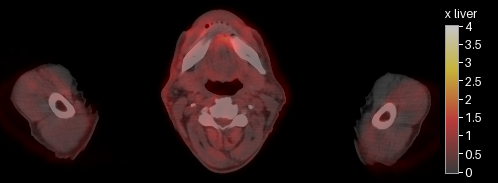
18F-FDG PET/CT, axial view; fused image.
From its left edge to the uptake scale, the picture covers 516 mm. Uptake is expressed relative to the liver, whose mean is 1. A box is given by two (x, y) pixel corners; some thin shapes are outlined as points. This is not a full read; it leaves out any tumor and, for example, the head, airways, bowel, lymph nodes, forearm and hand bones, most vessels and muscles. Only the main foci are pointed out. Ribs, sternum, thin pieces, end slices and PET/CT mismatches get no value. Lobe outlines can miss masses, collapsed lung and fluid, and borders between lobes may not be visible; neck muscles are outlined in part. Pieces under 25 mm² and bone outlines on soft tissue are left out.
Level of the middle cervical spine.
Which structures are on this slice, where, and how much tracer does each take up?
Anatomy and uptake:
- Left humerus: (372, 103)-(395, 128); mean uptake 0.5 times the liver's
- Right humerus: (49, 93)-(74, 118); mean uptake 0.4 times the liver's
- Cervical vertebrae (parts of two levels): (210, 98)-(236, 117) and (202, 108)-(207, 112) and (200, 113)-(210, 119) and (230, 115)-(246, 126) and (200, 118)-(219, 128) and (231, 123)-(244, 126); mean uptake 0.4 times the liver's
There is a focus of increased uptake at the level of the middle of the neck, over 4 cm in front of the spine, near the midline (peak uptake 1.7 times the liver's mean), at (218, 36)-(231, 44).